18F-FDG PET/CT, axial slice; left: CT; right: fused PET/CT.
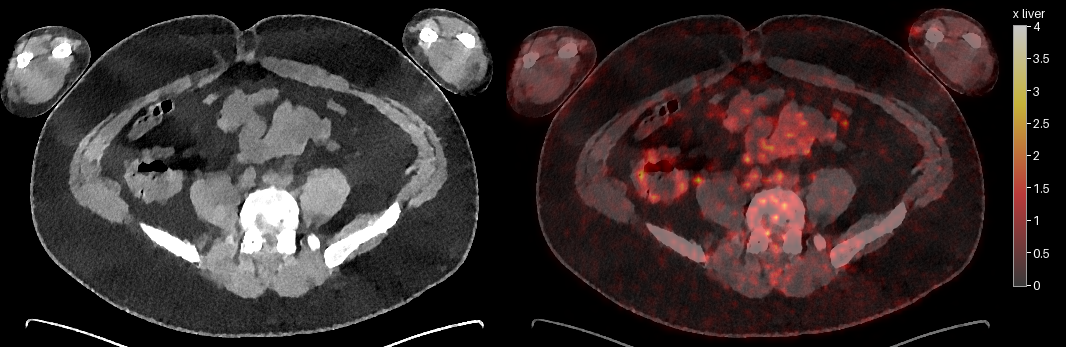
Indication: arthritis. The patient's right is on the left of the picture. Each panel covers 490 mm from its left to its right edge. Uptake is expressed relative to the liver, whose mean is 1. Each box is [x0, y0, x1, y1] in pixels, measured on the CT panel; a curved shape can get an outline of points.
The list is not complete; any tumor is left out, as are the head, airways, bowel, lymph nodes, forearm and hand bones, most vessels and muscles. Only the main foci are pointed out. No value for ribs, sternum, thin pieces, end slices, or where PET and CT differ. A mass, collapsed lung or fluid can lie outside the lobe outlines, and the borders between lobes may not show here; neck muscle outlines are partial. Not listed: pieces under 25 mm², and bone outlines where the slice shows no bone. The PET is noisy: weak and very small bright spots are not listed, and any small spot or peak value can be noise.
Level of the iliac crests.
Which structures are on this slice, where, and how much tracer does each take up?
Outlined structures:
- Left iliac artery: [280, 174, 291, 185]
- Right iliac artery: [243, 167, 256, 179]
- Left iliac vein: [263, 172, 283, 185]
- Right iliac vein: [240, 177, 253, 189]
- Left deep back muscles: [274, 252, 323, 294]; mean uptake 0.4 times the liver's
- Right deep back muscles: [208, 244, 263, 294]; mean uptake 0.4 times the liver's
- Left psoas: [300, 170, 345, 219]; mean uptake 0.3 times the liver's
- Right psoas: [192, 175, 237, 226]; mean uptake 0.3 times the liver's
- Left ilium: outline 394,202 400,205 400,216 395,224 361,242 335,267 325,265 324,252 328,246 374,225; mean uptake 0.5 times the liver's
- Right ilium: outline 140,222 194,246 203,259 190,262 156,244 141,228; mean uptake 0.5 times the liver's
- Vertebrae (parts of two levels): [239, 188, 298, 224] and [241, 228, 260, 251] and [279, 231, 295, 251] and [278, 239, 289, 253] and [249, 240, 261, 251]; mean uptake 1.1 times the liver's